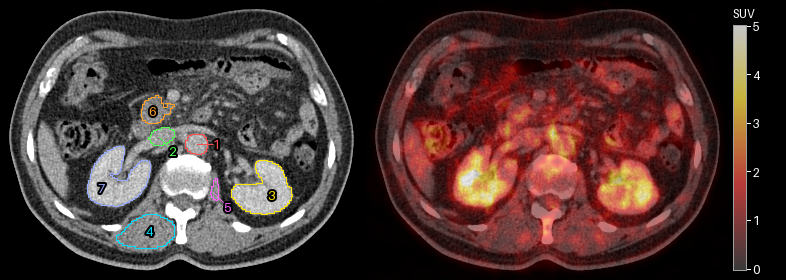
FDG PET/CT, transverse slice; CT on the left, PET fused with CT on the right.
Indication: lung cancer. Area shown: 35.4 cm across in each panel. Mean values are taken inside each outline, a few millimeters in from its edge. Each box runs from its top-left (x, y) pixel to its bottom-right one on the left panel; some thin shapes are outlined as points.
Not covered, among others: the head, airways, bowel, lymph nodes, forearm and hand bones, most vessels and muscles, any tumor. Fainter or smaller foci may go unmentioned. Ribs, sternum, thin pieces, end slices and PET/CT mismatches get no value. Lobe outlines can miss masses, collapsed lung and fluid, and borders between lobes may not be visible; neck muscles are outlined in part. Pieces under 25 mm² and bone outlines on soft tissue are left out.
The slice passes through the abdomen.
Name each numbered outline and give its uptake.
1: aorta, mean SUV 2.2
2: IVC, mean SUV 1.7
3: left kidney, mean SUV 2.8
4: right paraspinal muscles, mean SUV 0.9
5: left psoas muscle
6: pancreas, mean SUV 1.7
7: right kidney, mean SUV 3.3
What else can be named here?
Liver: (38, 123) to (67, 196)
Left paraspinal muscles: (188, 215) to (247, 251); mean SUV 1.1
Right psoas muscle: (148, 178) to (158, 199)
Vertebrae (parts of two levels): (167, 155) to (210, 171) and (165, 203) to (170, 214) and (170, 207) to (194, 242)
Right ribs: (41, 81) to (49, 91) and (28, 130) to (32, 159) and (54, 200) to (72, 217) and (102, 224) to (120, 230)
Left ribs: (315, 86) to (326, 103) and (328, 141) to (334, 165) and (281, 209) to (304, 225) and (233, 223) to (249, 231)
Increased uptake in or close to the left kidney lies at (247, 177) to (255, 182) and (273, 193) to (282, 201); highest among them: SUV up to 4.4 here. On PET there is increased uptake at (94, 168) to (114, 190) and (114, 182) to (129, 201), in or next to the right kidney (brightest of these: peak above the display maximum of SUV 5).